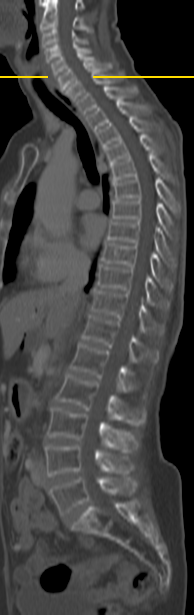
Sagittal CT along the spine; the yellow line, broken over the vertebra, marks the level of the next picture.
The line crosses the C6 vertebral body.
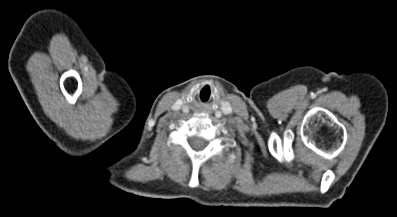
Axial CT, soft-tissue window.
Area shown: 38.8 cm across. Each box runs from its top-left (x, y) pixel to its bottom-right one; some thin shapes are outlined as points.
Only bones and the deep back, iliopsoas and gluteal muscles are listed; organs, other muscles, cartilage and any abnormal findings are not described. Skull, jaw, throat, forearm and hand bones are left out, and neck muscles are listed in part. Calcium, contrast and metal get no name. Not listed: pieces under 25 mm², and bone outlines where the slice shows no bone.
| Structure | Location |
|---|---|
| C6 vertebra | (179, 118) to (215, 137) and (170, 132) to (177, 141) |
| part of C7 | outline (173, 133) (183, 136) (193, 152) (203, 152) (213, 141) (222, 138) (232, 139) (235, 144) (224, 146) (205, 158) (198, 165) (197, 184) (190, 186) (192, 158) (184, 145) (173, 138) |
| left clavicle | (269, 133) to (284, 161) |
| left humerus | (301, 107) to (346, 158) |
| right humerus | (60, 69) to (81, 103) |
| left scapula | (282, 133) to (296, 162) and (321, 170) to (333, 191) |
| left deep back muscles | (202, 159) to (229, 186) |
| right deep back muscles | (162, 152) to (186, 178) |